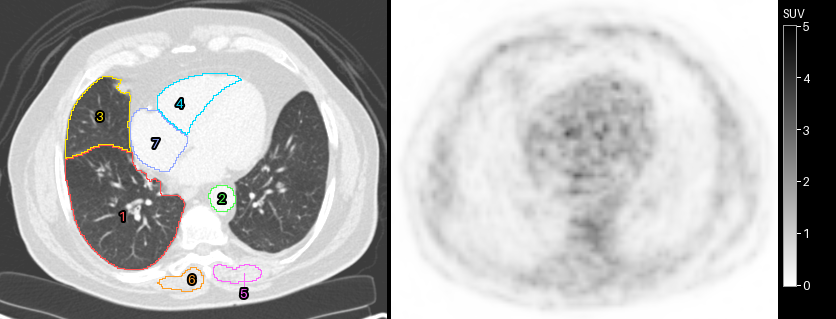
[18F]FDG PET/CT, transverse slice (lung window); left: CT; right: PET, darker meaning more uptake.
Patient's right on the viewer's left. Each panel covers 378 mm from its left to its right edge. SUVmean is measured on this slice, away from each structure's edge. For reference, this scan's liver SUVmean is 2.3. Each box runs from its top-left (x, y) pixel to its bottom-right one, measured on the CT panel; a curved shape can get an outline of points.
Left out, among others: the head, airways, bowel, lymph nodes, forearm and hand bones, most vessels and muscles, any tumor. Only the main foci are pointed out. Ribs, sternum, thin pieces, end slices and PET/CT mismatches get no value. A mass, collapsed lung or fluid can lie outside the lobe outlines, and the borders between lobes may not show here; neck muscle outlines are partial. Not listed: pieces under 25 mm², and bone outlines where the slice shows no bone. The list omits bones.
The slice passes through the chest.
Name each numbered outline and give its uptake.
1: right lower lobe, SUVmean about 0.4, well below the liver
2: aorta, SUVmean about 1.4, below the liver
3: right middle lobe, SUVmean about 0.4, well below the liver
4: right ventricle, SUVmean about 1.4, below the liver
5: left deep back muscles, SUVmean about 1.1
6: right deep back muscles, SUVmean about 1.0
7: right atrium, SUVmean about 1.3, below the liver
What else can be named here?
Left lower lobe: (228, 92) to (329, 252); SUVmean about 0.4, well below the liver
Myocardium: outline (239, 81) (252, 82) (260, 88) (266, 99) (267, 127) (260, 152) (244, 166) (231, 167) (228, 162) (238, 158) (256, 135) (259, 101) (250, 89) (234, 92) (215, 118) (201, 127) (192, 140) (188, 133) (214, 96); SUVmean about 1.4, below the liver
Left atrium: (174, 145) to (227, 183); SUVmean about 1.6, below the liver
Left ventricle: (193, 90) to (258, 161); SUVmean about 1.5, below the liver